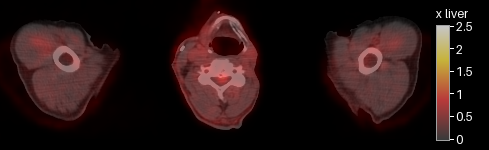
18F-FDG PET/CT, axial view; fused image.
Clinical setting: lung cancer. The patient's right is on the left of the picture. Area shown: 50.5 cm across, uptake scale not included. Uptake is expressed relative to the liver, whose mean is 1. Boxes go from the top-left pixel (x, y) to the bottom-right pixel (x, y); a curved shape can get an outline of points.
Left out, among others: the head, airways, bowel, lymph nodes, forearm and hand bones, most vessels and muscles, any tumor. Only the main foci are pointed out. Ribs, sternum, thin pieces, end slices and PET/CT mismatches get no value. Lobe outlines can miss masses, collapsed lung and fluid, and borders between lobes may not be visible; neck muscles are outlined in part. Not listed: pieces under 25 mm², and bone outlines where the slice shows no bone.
The slice passes through the middle of the neck.
Outlined structures:
Left humerus: (359, 47) to (382, 73); mean uptake 0.4 times the liver's
Right humerus: (53, 46) to (78, 71); mean uptake 0.3 times the liver's
Cervical vertebra: (198, 60) to (243, 100); mean uptake 0.5 times the liver's